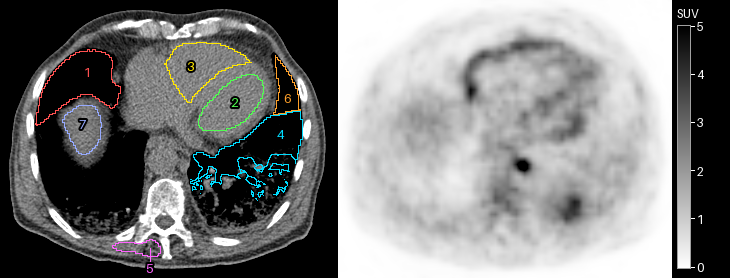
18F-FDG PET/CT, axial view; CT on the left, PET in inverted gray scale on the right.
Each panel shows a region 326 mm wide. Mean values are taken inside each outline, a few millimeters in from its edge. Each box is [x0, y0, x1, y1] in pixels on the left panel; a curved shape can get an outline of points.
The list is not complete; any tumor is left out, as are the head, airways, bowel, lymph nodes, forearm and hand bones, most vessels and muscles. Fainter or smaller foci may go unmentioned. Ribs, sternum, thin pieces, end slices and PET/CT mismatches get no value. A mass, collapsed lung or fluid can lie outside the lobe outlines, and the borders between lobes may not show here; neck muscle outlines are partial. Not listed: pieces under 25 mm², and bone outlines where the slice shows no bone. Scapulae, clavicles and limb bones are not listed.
Lower chest and upper abdomen.
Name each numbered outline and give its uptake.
1: right middle lobe, SUVmean about 0.7
2: left ventricle, SUVmean about 2.1
3: right ventricle, SUVmean about 1.7
4: left lower lobe, SUVmean about 1.1
5: right deep back muscles, SUVmean about 0.8
6: left upper lobe, SUVmean about 0.6
7: liver, SUVmean about 1.9
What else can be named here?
Right lower lobe: [36, 114, 146, 218]; SUVmean about 0.8
Myocardium: outline 246,63 254,63 268,75 271,82 268,107 246,133 229,141 216,141 204,131 226,131 245,122 263,98 263,80 254,73 230,79 201,108 197,122 193,116 193,97 219,72; SUVmean about 2.0
Right atrium: [127, 54, 188, 124]; SUVmean about 1.7
Aorta: [146, 146, 177, 173]; SUVmean about 1.8
Inferior vena cava: [133, 114, 161, 130]
Left deep back muscles: [172, 240, 218, 258]; SUVmean about 0.7
Vertebrae (parts of two levels): [135, 179, 192, 245] and [159, 237, 169, 256]; SUVmean about 2.5
Right ribs: [33, 74, 43, 99] and [27, 114, 32, 138] and [32, 154, 38, 179] and [50, 209, 80, 238] and [139, 215, 144, 225] and [116, 227, 135, 240]
Left ribs: [298, 80, 306, 102] and [303, 120, 309, 139] and [295, 160, 302, 181] and [267, 203, 288, 228] and [212, 237, 237, 244]
A focus of increased uptake lies in the chest, left of the midline, next to the left lower lobe and the aorta, at [177, 158, 194, 175]; peak over SUV 5, where the scale ends. A focus of increased uptake lies in the lower chest or upper abdomen, left of the midline, at [216, 192, 244, 220]; peak SUV 4.4 in this picture.